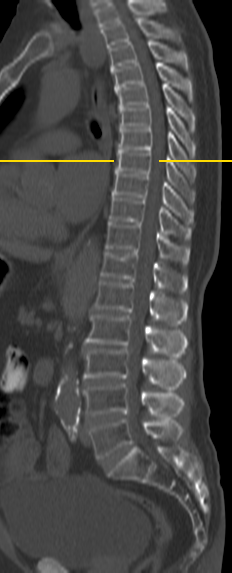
The yellow line on this side view shows where the following axial slice lies.
The slice is at T8.
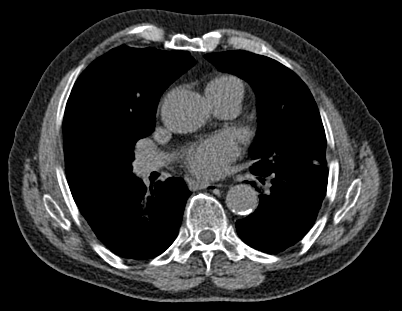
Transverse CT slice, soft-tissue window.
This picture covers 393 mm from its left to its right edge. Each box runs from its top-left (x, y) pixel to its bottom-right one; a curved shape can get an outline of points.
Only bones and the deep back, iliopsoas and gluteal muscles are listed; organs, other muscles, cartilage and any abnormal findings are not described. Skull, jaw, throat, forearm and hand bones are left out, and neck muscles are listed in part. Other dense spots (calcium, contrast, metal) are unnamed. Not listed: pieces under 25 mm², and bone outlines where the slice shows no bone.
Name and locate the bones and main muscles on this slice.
On this slice:
- Part of T7: (203, 251) to (213, 267)
- T8 vertebra: (175, 194) to (242, 262)
- Left 4th rib: (271, 52) to (291, 68)
- Left 5th rib: (321, 111) to (333, 147)
- Left 6th rib: (328, 163) to (337, 201)
- Left 7th rib: (300, 217) to (325, 253)
- Left 8th rib: outline (230, 228) (243, 244) (258, 253) (276, 257) (276, 259) (257, 261) (243, 255) (227, 234)
- Right 5th rib: outline (78, 68) (79, 72) (69, 89) (68, 98) (63, 108) (62, 119) (60, 124) (57, 125) (58, 105) (61, 96) (70, 76)
- Right 6th rib: outline (58, 169) (62, 171) (71, 198) (76, 205) (79, 224) (75, 221) (64, 199) (58, 181)
- Right 7th rib: (95, 246) to (128, 267)
- Right 8th rib: outline (183, 229) (186, 231) (186, 237) (173, 258) (161, 264) (152, 262) (179, 237)
- Sternum: (170, 34) to (205, 50)
- Left scapula: outline (355, 180) (359, 182) (356, 200) (336, 221) (335, 216) (344, 205) (348, 189)
- Right scapula: (44, 196) to (68, 228)
- Left deep back muscles: (214, 254) to (256, 279)
- Right deep back muscles: (152, 256) to (202, 281)